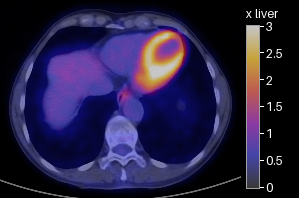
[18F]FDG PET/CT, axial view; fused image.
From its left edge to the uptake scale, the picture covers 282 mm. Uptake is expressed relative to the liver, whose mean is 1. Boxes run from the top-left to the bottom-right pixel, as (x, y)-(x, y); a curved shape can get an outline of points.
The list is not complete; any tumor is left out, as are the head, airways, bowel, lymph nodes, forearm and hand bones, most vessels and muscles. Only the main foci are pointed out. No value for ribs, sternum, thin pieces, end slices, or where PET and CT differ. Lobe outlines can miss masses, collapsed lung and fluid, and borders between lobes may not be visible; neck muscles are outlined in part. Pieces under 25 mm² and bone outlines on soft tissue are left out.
Lower chest and upper abdomen.
[{"structure": "liver", "location": "(52, 55)-(100, 92)"}, {"structure": "lower lobe of the left lung", "location": "(138, 61)-(215, 163)", "uptake": "about 0.3 x liver"}, {"structure": "lower lobe of the right lung", "location": "(25, 59)-(116, 168)", "uptake": "about 0.3 x liver"}, {"structure": "middle lobe of the right lung", "location": "(36, 27)-(103, 60)", "uptake": "about 0.2 x liver"}, {"structure": "upper lobe of the left lung", "location": "(182, 36)-(203, 67)"}, {"structure": "heart muscle", "location": "outline (160, 32) (171, 32) (180, 38) (184, 49) (183, 59) (177, 72) (165, 85) (155, 91) (143, 92) (133, 85) (131, 73) (148, 43)", "uptake": "up to 2.9 x liver"}, {"structure": "left ventricle", "location": "(145, 37)-(179, 81)", "uptake": "about 1.6 x liver"}, {"structure": "right ventricle", "location": "(103, 32)-(157, 73)", "uptake": "about 0.8 x liver"}, {"structure": "aorta", "location": "(124, 99)-(143, 121)", "uptake": "about 0.6 x liver"}, {"structure": "IVC", "location": "(86, 78)-(112, 95)", "uptake": "about 0.7 x liver"}, {"structure": "left paraspinal muscles", "location": "(127, 164)-(170, 181)", "uptake": "about 0.3 x liver"}, {"structure": "right paraspinal muscles", "location": "(82, 165)-(119, 180)", "uptake": "about 0.3 x liver"}, {"structure": "vertebrae (parts of two levels)", "location": "(106, 122)-(136, 149) and (99, 151)-(145, 168) and (121, 169)-(125, 179)"}, {"structure": "right ribs", "location": "(25, 65)-(31, 81) and (20, 96)-(24, 110) and (23, 125)-(29, 142) and (42, 160)-(58, 172) and (79, 162)-(93, 169)"}, {"structure": "left ribs", "location": "(207, 63)-(214, 78) and (214, 88)-(219, 102) and (214, 117)-(218, 132) and (187, 153)-(201, 166) and (150, 158)-(164, 166)"}]